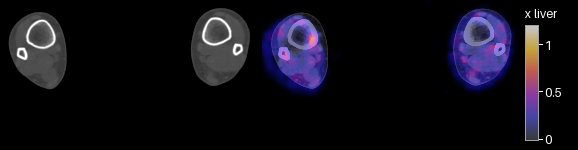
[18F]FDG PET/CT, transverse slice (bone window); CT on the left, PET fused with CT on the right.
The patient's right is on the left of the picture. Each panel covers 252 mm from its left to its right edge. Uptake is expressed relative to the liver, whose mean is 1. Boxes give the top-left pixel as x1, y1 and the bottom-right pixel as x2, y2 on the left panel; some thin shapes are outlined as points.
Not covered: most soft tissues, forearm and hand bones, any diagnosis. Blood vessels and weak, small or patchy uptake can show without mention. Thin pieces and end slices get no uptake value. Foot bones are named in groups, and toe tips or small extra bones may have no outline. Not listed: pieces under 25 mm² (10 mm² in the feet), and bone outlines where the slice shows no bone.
The slice passes through the lower legs.
| Structure | Location | Uptake |
|---|---|---|
| left fibula | x1=232 y1=43 x2=242 y2=55 | - |
| right fibula | x1=16 y1=47 x2=27 y2=60 | - |
| left tibia | x1=201 y1=16 x2=231 y2=46 | about 0.1 x liver |
| right tibia | x1=25 y1=19 x2=55 y2=49 | about 0.2 x liver |